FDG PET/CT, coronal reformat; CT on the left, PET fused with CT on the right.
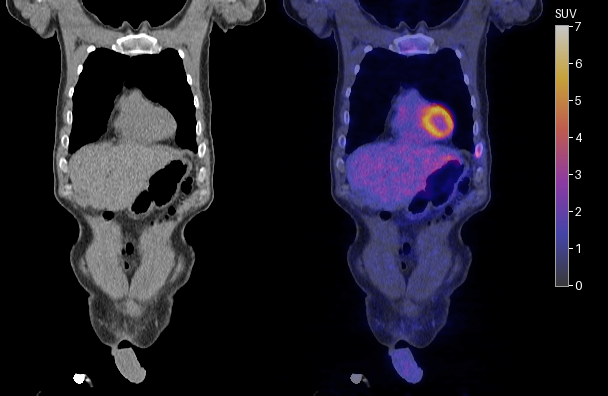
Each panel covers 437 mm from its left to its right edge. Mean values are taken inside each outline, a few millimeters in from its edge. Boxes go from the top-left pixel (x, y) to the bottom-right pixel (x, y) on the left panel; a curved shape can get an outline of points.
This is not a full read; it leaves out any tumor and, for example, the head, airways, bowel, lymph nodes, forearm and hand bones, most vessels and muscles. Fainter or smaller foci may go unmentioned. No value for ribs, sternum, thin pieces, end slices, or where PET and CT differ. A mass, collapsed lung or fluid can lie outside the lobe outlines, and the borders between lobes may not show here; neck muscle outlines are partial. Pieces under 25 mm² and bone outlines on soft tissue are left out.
The plane lies in the front part of the trunk.
On this slice:
- Liver: (68, 143) to (180, 209); SUVmean 1.9
- Right middle lobe: (70, 98) to (113, 149); SUVmean 0.3
- Left upper lobe: (125, 49) to (195, 149); SUVmean 0.4
- Right upper lobe: (73, 49) to (128, 106); SUVmean 0.4
- Stomach: (129, 158) to (191, 215); SUVmean 1.2
- Myocardium: (147, 107) to (177, 138); peak SUV 6.0 in this picture
- Left ventricle: (154, 111) to (172, 132); SUVmean 3.2
- Right ventricle: (115, 90) to (160, 142); SUVmean 1.9
- Right humerus: (36, 0) to (41, 1)
- Sternum: (118, 34) to (154, 53)
- Right ribs: (87, 47) to (94, 52) and (78, 66) to (81, 74) and (70, 88) to (73, 97) and (67, 113) to (71, 123) and (62, 135) to (67, 145) and (60, 158) to (64, 162)
- Left ribs: (178, 51) to (182, 57) and (186, 75) to (191, 85) and (194, 98) to (197, 108) and (195, 122) to (199, 134) and (198, 143) to (204, 157)